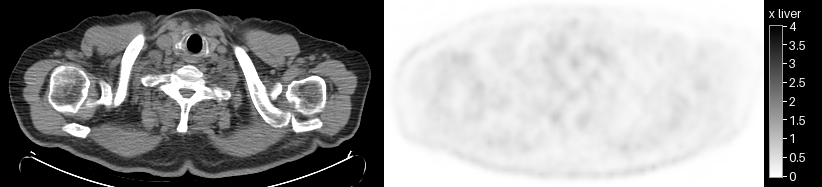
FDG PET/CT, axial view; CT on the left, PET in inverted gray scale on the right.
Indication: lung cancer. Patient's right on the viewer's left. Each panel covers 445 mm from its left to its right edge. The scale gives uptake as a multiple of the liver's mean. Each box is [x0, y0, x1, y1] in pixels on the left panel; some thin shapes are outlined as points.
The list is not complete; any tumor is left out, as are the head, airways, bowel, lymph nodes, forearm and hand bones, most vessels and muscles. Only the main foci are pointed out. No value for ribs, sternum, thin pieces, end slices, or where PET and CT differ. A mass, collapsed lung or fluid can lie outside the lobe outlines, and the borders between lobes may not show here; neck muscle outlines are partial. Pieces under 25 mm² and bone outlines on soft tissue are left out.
Level of the thoracic inlet.
Structures:
- Left lobe of the thyroid: [210, 40, 215, 51]
- Right lobe of the thyroid: [173, 34, 178, 42] and [174, 47, 178, 54]
- Left paraspinal muscles: [191, 102, 215, 128]; about 0.5 x liver
- Right paraspinal muscles: [154, 99, 178, 125]; about 0.5 x liver
- Left clavicle: outline 237,48 249,59 271,103 276,108 289,112 290,117 286,124 277,125 268,121 257,109 237,56; about 0.3 x liver
- Right clavicle: outline 140,35 143,40 128,73 125,95 118,105 109,107 119,87 124,54 132,41; about 0.3 x liver
- Left humerus: [287, 76, 325, 116]; about 0.4 x liver
- Right humerus: [49, 67, 89, 112]; about 0.4 x liver
- Left scapula: [290, 112, 320, 131] and [267, 84, 280, 99]
- Right scapula: [81, 82, 113, 110] and [64, 123, 88, 136]; about 0.4 x liver
- Vertebrae (parts of two levels): [177, 65, 202, 76] and outline 174,76 189,82 202,80 205,87 216,90 220,97 219,100 203,98 192,104 187,112 184,131 177,129 181,121 180,104 158,89 162,84 169,84; about 0.5 x liver
- Right rib: [141, 75, 166, 85]
- Left rib: [221, 91, 229, 98]